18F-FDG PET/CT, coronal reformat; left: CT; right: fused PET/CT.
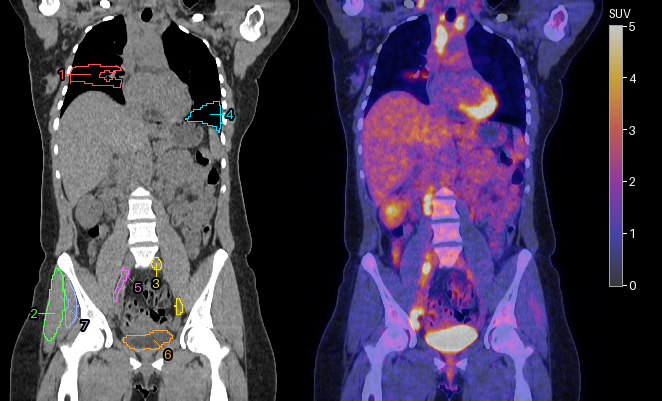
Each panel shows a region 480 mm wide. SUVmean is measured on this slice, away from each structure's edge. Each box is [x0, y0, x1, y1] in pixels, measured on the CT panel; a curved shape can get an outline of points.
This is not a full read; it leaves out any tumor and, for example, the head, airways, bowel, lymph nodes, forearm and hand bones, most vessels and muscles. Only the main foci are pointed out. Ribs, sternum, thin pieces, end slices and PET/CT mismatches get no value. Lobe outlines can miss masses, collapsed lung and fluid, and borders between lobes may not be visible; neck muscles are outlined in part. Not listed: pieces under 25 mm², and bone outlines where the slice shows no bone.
The plane lies in the middle of the trunk.
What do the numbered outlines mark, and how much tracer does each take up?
1: middle lobe of the right lung, mean SUV 0.7, well below the liver
2: right gluteus medius, mean SUV 0.8
3: left iliac or femoral vein, mean SUV 2.0, below the liver
4: lower lobe of the left lung, mean SUV 0.5, well below the liver
5: right iliac artery
6: bladder, peak above the display maximum of SUV 5
7: right gluteus minimus, mean SUV 0.8
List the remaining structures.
Left kidney: [177, 195, 183, 200]
Right kidney: [75, 195, 101, 228]; mean SUV 3.3, above the liver
Liver: [58, 92, 144, 205]; mean SUV 2.5
Lower lobe of the right lung: outline 71,82 120,88 123,102 120,104 103,91 88,89 74,96 67,103 61,115 68,84; mean SUV 0.8, well below the liver
Upper lobe of the left lung: [162, 22, 219, 108]; mean SUV 0.7, well below the liver
Upper lobe of the right lung: [72, 15, 126, 66]; mean SUV 0.6, well below the liver
Pancreas: [155, 141, 170, 155]; mean SUV 2.3, similar to the liver
Spleen: [208, 127, 219, 158]; mean SUV 2.0, below the liver
Stomach with its contents: [150, 122, 203, 147]; mean SUV 1.6, below the liver
Heart muscle: outline 171,79 182,82 186,86 190,97 190,108 184,117 168,121 155,113 153,105 166,114 175,114 183,108 184,96 179,87 172,83 167,83; above the display maximum of SUV 5
Left atrium: [137, 73, 164, 102]; mean SUV 2.0, below the liver
Right atrium: [124, 81, 144, 108]; mean SUV 1.6, below the liver
Left ventricle: [155, 84, 183, 113]; mean SUV 3.1, above the liver
Aorta: [137, 148, 151, 177] and [145, 37, 160, 50]; mean SUV 1.7, below the liver
Left iliac artery: [164, 270, 177, 297]
Right iliac vein: [123, 253, 132, 269]
Right external iliac vein: [112, 302, 118, 314]
IVC: [116, 150, 133, 183] and [124, 103, 142, 121]; mean SUV 2.0, below the liver
Pulmonary artery: [139, 54, 164, 66]; mean SUV 2.2, similar to the liver
Left gluteus medius: [218, 260, 239, 336]; mean SUV 1.2
Left gluteus minimus: [211, 283, 227, 338]; mean SUV 1.1
Left iliopsoas muscle: outline 155,201 159,202 170,228 179,238 187,260 187,276 190,279 200,262 206,257 211,257 212,267 210,274 199,297 191,306 185,306 177,295 176,289 159,256 159,236 155,229 157,226 157,215 154,211; mean SUV 0.9
Right iliopsoas muscle: [73, 215, 126, 312] and [79, 364, 83, 370]; mean SUV 1.1
Left iliac bone and acetabulum: outline 218,249 223,249 227,256 215,275 209,305 211,327 208,329 197,327 190,333 185,334 183,337 184,348 182,348 180,337 185,322 211,276 214,257; mean SUV 1.6
Left pubis: [152, 358, 162, 368]
Right iliac bone and acetabulum: outline 62,253 67,253 79,286 103,315 111,332 111,344 109,346 105,346 106,337 103,333 101,334 102,336 97,329 84,329 82,311 80,310 76,290 70,277 57,263; mean SUV 1.6
Right pubis: [129, 358, 140, 368]
Left clavicle: [193, 15, 201, 20]
Right clavicle: [101, 0, 108, 8]
Left femur: [187, 328, 227, 400]; mean SUV 1.3
Right femur: [58, 326, 103, 400]; mean SUV 1.2
Left humerus: [240, 6, 262, 40]; mean SUV 1.4
Right humerus: [39, 0, 58, 16]; mean SUV 1.3
Vertebrae (parts of four levels): [132, 187, 147, 194] and [127, 199, 154, 218] and [127, 223, 156, 243] and [130, 245, 156, 265]; mean SUV 2.4
Right ribs: [103, 17, 112, 20] and [85, 26, 91, 33] and [73, 45, 76, 51] and [66, 66, 70, 74] and [63, 86, 67, 95] and [58, 101, 62, 110] and [53, 118, 57, 130] and [54, 146, 56, 153] and [56, 171, 58, 177]
Left ribs: [178, 26, 187, 33] and [204, 41, 208, 46] and [216, 58, 219, 66] and [218, 75, 222, 81] and [220, 88, 224, 96] and [221, 101, 225, 108] and [221, 114, 225, 125] and [220, 133, 224, 143] and [221, 159, 224, 166] and [221, 186, 224, 192]
Increased uptake in or close to the right kidney lies at [82, 206, 93, 214]; peak above the display maximum of SUV 5.
There is a focus of increased uptake in the chest, right of the midline (peak above the display maximum of SUV 5), at [130, 24, 143, 55]. Focal uptake in the chest, near the midline, at [149, 15, 159, 31]: peak above the display maximum of SUV 5. A focus of increased uptake lies in the lower neck, right of the midline, at [113, 0, 119, 6]; peak above the display maximum of SUV 5. There is a focus of increased uptake in the lower neck or upper chest, right of the midline (peak above the display maximum of SUV 5), at [135, 15, 140, 20].
Further areas of uptake in the abdomen or pelvis: [105, 309, 119, 329], [120, 193, 127, 214] and [118, 262, 125, 273]; highest among them: peak above the display maximum of SUV 5.